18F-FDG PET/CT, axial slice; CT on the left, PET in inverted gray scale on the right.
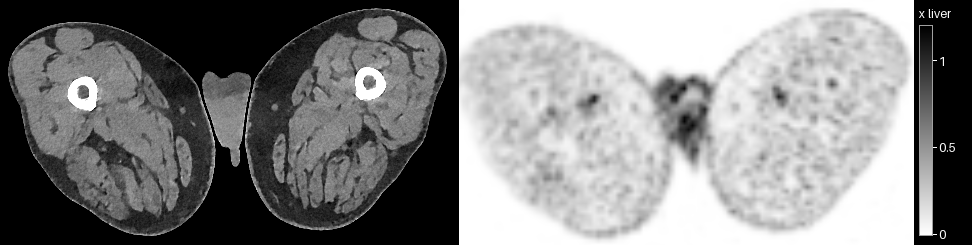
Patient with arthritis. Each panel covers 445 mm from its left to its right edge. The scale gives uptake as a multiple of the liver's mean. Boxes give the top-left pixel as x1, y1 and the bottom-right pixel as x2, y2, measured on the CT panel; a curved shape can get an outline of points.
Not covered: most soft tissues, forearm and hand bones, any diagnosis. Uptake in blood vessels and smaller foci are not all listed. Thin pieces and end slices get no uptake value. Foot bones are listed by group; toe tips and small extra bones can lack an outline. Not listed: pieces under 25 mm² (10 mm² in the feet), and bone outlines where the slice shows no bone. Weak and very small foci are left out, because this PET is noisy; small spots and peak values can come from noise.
Thigh level.
Left femur, x1=354 y1=65 x2=385 y2=98, about 0.3 x liver. Right femur x1=67 y1=75 x2=97 y2=109: about 0.2 x liver.